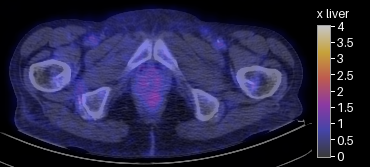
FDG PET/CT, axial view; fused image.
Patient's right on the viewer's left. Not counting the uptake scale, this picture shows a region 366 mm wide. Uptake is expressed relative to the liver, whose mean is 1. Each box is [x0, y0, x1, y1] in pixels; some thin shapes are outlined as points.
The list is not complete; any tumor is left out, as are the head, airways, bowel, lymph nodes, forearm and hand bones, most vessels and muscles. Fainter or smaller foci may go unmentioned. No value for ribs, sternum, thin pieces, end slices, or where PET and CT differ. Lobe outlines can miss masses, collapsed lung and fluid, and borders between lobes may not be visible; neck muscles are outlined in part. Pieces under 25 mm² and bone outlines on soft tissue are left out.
Pelvis.
| Structure | Location | Uptake |
|---|---|---|
| left gluteus maximus | [178, 104, 271, 139] | about 0.3 x liver |
| right gluteus maximus | [42, 103, 126, 141] | about 0.4 x liver |
| left iliopsoas muscle | [230, 46, 252, 63] | about 0.4 x liver |
| right iliopsoas muscle | [58, 45, 78, 61] | about 0.5 x liver |
| left ischium | [190, 89, 218, 120] | about 0.4 x liver |
| left pubis | [153, 37, 181, 76] | about 0.8 x liver |
| right ischium | [81, 86, 109, 118] | about 0.6 x liver |
| right pubis | [125, 39, 151, 71] | about 0.8 x liver |
| left femur | [236, 65, 281, 99] | about 0.4 x liver |
| right femur | [28, 59, 70, 91] | about 0.4 x liver |